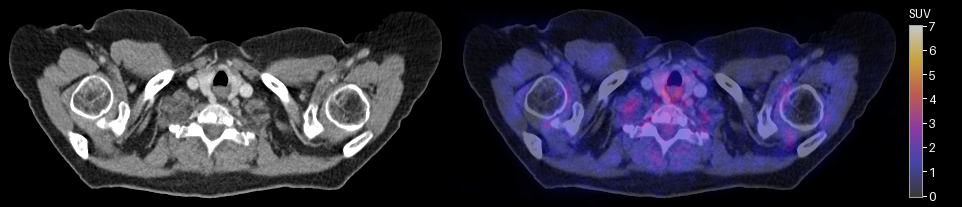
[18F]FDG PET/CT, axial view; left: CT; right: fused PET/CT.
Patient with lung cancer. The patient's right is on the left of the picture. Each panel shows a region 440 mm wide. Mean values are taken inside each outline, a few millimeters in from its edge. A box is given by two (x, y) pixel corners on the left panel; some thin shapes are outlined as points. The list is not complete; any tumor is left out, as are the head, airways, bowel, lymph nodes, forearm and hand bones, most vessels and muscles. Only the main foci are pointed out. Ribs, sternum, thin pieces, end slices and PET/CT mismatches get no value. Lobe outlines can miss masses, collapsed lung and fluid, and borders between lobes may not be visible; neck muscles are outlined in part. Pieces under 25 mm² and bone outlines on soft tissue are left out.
Lower neck and top of the chest.
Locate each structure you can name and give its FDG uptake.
| Structure | Location | Uptake |
|---|---|---|
| left thyroid lobe | (230, 76)-(241, 97) | - |
| right thyroid lobe | (198, 73)-(213, 95) | - |
| left deep back muscles | (215, 143)-(246, 169) | SUVmean about 1.6 |
| right deep back muscles | (177, 140)-(203, 166) | SUVmean about 1.6 |
| left clavicle | (261, 74)-(289, 102) | SUVmean about 0.5 |
| right clavicle | (143, 70)-(173, 102) | SUVmean about 0.6 |
| left humerus | (326, 84)-(368, 131) | SUVmean about 0.6 |
| right humerus | (71, 75)-(112, 120) | SUVmean about 0.7 |
| left scapula | (303, 106)-(332, 138) and (343, 132)-(370, 157) | SUVmean about 0.9 |
| right scapula | (92, 104)-(129, 135) and (69, 132)-(87, 158) | SUVmean about 1.0 |
| vertebrae (parts of two levels) | (197, 104)-(233, 125) and outline (190, 124) (199, 126) (203, 136) (209, 141) (216, 141) (220, 138) (211, 152) (199, 134) (177, 137) (181, 127) and (223, 129)-(246, 143) | SUVmean about 2.2 |
| right rib | (169, 125)-(182, 133) | - |
| left rib | (244, 133)-(253, 138) | - |